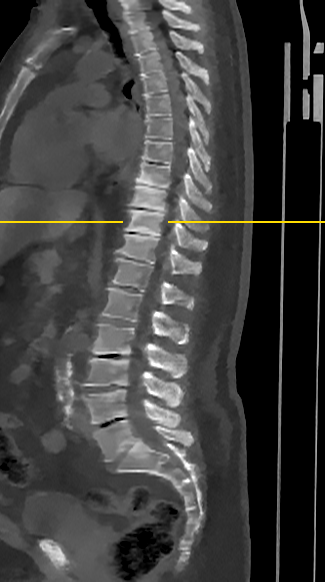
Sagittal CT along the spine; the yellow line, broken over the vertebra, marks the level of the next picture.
Level: T10.
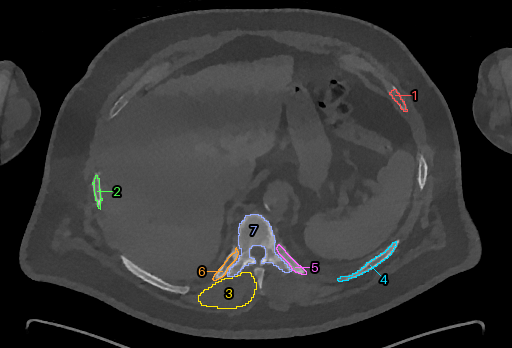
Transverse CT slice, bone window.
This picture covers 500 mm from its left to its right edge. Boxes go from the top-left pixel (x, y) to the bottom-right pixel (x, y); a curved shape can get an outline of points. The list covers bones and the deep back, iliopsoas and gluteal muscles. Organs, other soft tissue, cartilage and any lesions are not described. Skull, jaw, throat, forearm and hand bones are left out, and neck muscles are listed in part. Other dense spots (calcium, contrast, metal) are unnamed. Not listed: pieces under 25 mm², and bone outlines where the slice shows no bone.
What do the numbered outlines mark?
1: left 7th rib
2: right 8th rib
3: right deep back muscles
4: left 9th rib
5: left 10th rib
6: right 10th rib
7: T10 vertebra
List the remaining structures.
Part of T9: (255, 269) to (263, 291)
Left 8th rib: (418, 158) to (427, 192)
Right 7th rib: (109, 96) to (126, 118)
Right 9th rib: outline (123, 258) (171, 286) (188, 286) (190, 289) (181, 294) (158, 288) (134, 274) (127, 268)
Left deep back muscles: (264, 269) to (320, 303)